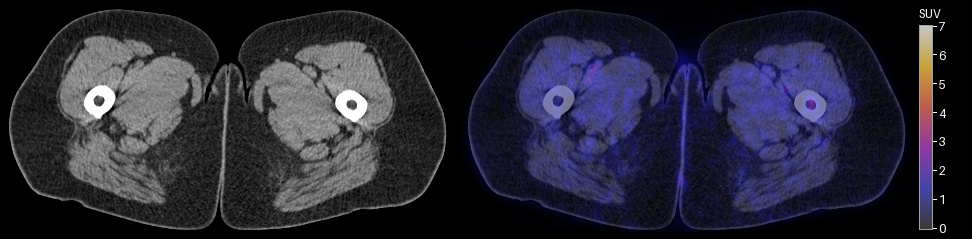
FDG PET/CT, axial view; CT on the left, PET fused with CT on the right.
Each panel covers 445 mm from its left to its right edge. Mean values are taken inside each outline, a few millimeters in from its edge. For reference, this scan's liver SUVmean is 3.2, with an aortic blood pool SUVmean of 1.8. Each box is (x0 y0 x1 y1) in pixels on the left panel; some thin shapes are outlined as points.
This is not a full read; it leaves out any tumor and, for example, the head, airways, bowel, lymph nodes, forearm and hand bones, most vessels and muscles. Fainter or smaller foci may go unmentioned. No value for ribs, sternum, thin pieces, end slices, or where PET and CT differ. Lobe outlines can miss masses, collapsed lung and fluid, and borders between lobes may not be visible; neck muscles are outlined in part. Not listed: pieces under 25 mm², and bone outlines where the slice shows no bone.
Level of the upper thighs, below the pelvic bones.
Outlined structures:
Left gluteus maximus: (287 136 372 204); SUVmean about 0.8
Right gluteus maximus: (73 133 156 198); SUVmean about 0.7
Left femur: (336 90 366 121); SUVmean about 1.2
Right femur: (84 85 114 117); SUVmean about 0.9